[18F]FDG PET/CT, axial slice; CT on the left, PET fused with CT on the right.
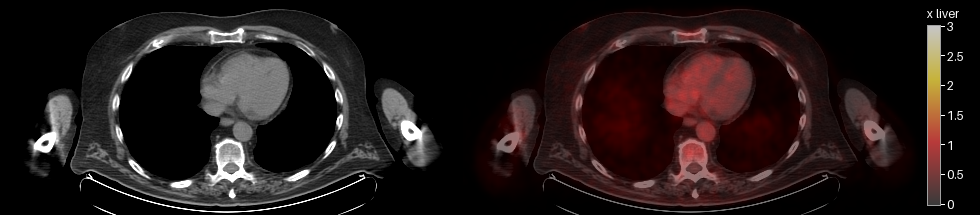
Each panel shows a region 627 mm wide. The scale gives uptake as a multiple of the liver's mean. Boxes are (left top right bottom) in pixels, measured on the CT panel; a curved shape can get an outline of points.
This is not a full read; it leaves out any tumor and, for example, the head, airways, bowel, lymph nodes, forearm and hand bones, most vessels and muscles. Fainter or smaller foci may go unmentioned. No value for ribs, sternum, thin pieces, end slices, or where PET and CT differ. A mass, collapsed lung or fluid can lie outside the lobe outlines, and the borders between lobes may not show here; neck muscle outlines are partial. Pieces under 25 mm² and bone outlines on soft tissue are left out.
Chest.
[{"structure": "left lower lobe", "location": "(253 80 336 171)", "uptake": "mean uptake 0.2 times the liver's"}, {"structure": "right lower lobe", "location": "(120 88 217 178)", "uptake": "mean uptake 0.3 times the liver's"}, {"structure": "right middle lobe", "location": "(123 46 220 95)", "uptake": "mean uptake 0.2 times the liver's"}, {"structure": "left upper lobe", "location": "outline 261,43 282,43 302,50 322,69 327,79 305,86 290,99 294,86 294,75 290,63 277,51 262,46", "uptake": "mean uptake 0.1 times the liver's"}, {"structure": "myocardium", "location": "outline 267,58 279,58 286,63 290,72 290,82 279,107 265,117 256,117 253,112 263,111 270,107 282,92 285,83 283,67 277,62 267,63 255,81 243,92 241,99 237,92 253,70"}, {"structure": "left atrium", "location": "(240 102 249 111)"}, {"structure": "right atrium", "location": "(199 72 235 114)", "uptake": "mean uptake 0.7 times the liver's"}, {"structure": "left ventricle", "location": "(242 63 284 111)", "uptake": "mean uptake 0.6 times the liver's"}, {"structure": "right ventricle", "location": "(220 53 265 92)", "uptake": "mean uptake 0.7 times the liver's"}, {"structure": "aorta", "location": "(233 121 252 141)", "uptake": "mean uptake 0.8 times the liver's"}, {"structure": "inferior vena cava", "location": "(203 104 222 115)"}, {"structure": "left deep back muscles", "location": "(236 180 275 195)", "uptake": "mean uptake 0.2 times the liver's"}, {"structure": "right deep back muscles", "location": "(193 182 227 196)", "uptake": "mean uptake 0.2 times the liver's"}, {"structure": "left humerus", "location": "(401 120 419 141)", "uptake": "mean uptake 0.3 times the liver's"}, {"structure": "right humerus", "location": "(36 134 56 150)", "uptake": "mean uptake 0.3 times the liver's"}, {"structure": "sternum", "location": "(212 31 240 42)"}, {"structure": "vertebrae (parts of two levels)", "location": "(208 140 255 185) and (229 190 234 197)", "uptake": "mean uptake 0.8 times the liver's"}, {"structure": "right ribs", "location": "(144 42 157 52) and (122 65 131 81) and (113 96 118 109) and (116 127 122 142) and (129 161 149 178) and (172 180 192 187)"}, {"structure": "left ribs", "location": "(301 45 314 56) and (324 65 334 79) and (335 90 342 103) and (336 115 342 129) and (324 142 335 157) and (286 171 307 180)"}]